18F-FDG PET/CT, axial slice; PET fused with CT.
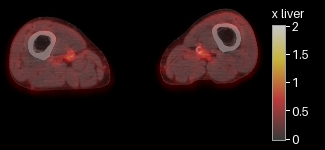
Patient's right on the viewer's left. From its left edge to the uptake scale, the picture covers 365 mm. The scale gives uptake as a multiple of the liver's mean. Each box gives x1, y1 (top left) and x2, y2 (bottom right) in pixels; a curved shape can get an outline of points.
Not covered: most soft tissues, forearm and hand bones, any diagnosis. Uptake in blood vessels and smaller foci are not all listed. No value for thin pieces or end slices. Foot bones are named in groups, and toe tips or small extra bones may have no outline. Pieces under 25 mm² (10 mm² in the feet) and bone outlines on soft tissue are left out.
The slice passes through the thighs.
| Structure | Location | Uptake |
|---|---|---|
| left femur | x1=212 y1=23 x2=240 y2=51 | mean uptake 0.1 times the liver's |
| right femur | x1=27 y1=30 x2=55 y2=60 | mean uptake 0.1 times the liver's |